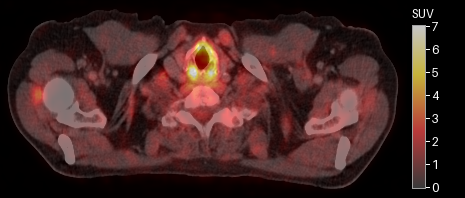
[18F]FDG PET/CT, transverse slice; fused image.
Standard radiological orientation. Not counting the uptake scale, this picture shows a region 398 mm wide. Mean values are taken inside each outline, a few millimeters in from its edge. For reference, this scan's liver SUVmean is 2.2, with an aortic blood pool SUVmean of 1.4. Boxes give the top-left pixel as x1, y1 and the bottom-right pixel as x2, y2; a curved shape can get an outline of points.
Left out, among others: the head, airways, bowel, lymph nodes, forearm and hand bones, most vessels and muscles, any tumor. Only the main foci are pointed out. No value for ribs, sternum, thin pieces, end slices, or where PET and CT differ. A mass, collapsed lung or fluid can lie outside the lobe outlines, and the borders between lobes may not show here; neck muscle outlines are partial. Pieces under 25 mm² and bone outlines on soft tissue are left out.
Lower neck and top of the chest.
Left thyroid lobe at x1=217 y1=59 x2=226 y2=77. Right thyroid lobe at x1=175 y1=53 x2=182 y2=67. Left deep back muscles, x1=211 y1=127 x2=239 y2=156, SUVmean about 0.9. Right deep back muscles, x1=170 y1=127 x2=198 y2=153, SUVmean about 1.0. Left clavicle, x1=241 y1=53 x2=267 y2=82, SUVmean about 0.8. Right clavicle, x1=132 y1=53 x2=157 y2=84, SUVmean about 0.5. Left humerus at x1=334 y1=87 x2=360 y2=108. Right humerus x1=42 y1=77 x2=76 y2=114: SUVmean about 0.3. The left scapula is at outline 333,103 355,107 359,111 356,120 341,131 350,144 342,168 335,166 337,138 330,133 308,133 305,129 311,117 322,119 328,116, SUVmean about 1.2. Right scapula x1=54 y1=102 x2=105 y2=129 and x1=58 y1=134 x2=74 y2=163: SUVmean about 0.7. The vertebrae (parts of two levels) are at x1=171 y1=87 x2=218 y2=107 and x1=216 y1=108 x2=242 y2=126 and x1=162 y1=111 x2=190 y2=126 and outline 180,114 182,116 192,116 203,127 213,118 214,114 219,119 212,123 209,136 205,142 196,125 192,122 183,122 179,118, SUVmean about 2.3. Left rib: x1=239 y1=108 x2=255 y2=119.
A focus of increased uptake lies in the lower neck, near the midline, next to the spine, at x1=186 y1=40 x2=218 y2=89; peak over SUV 7, where the scale ends. There is a focus of increased uptake in the right arm or shoulder (peak SUV 3.4 in this picture), at x1=35 y1=90 x2=41 y2=98.